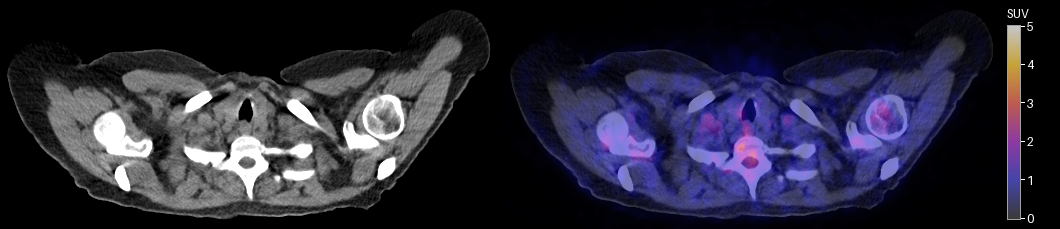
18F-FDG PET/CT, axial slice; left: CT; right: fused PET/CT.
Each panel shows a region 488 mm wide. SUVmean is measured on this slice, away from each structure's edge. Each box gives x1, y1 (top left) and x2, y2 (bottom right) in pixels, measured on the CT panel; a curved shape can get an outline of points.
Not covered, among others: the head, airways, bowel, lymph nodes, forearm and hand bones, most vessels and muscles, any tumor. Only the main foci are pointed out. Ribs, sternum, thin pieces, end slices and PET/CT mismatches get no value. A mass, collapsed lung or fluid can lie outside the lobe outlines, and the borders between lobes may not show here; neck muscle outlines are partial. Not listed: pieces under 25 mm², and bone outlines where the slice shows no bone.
The slice passes through the thoracic inlet.
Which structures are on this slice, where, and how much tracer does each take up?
Left lobe of the thyroid at x1=253 y1=109 x2=265 y2=126. Right lobe of the thyroid: x1=226 y1=106 x2=237 y2=123. Left paraspinal muscles, x1=255 y1=173 x2=280 y2=198, mean SUV 0.8. Right paraspinal muscles x1=212 y1=171 x2=242 y2=197: mean SUV 0.9. The left clavicle is at outline 290,100 301,104 310,113 320,129 308,124 290,110 287,106 287,102, mean SUV 0.5. Right clavicle: x1=184 y1=92 x2=211 y2=113. Left humerus x1=363 y1=94 x2=403 y2=140: mean SUV 1.3. Right humerus x1=94 y1=112 x2=126 y2=147: mean SUV 1.1. Left scapula, x1=344 y1=123 x2=382 y2=151 and x1=378 y1=157 x2=395 y2=179, mean SUV 1.1. Right scapula, outline 126,135 134,141 147,138 151,142 146,155 131,158 126,164 129,192 125,192 115,179 115,171 124,158 106,149, mean SUV 1.2. Vertebrae (parts of two levels), x1=232 y1=136 x2=259 y2=147 and outline 249,148 257,148 268,164 254,178 251,198 236,170 214,167 215,162 227,161 232,151, mean SUV 1.6. Right rib at x1=186 y1=148 x2=226 y2=163. Left ribs at x1=284 y1=145 x2=311 y2=156 and x1=264 y1=148 x2=282 y2=153 and x1=283 y1=171 x2=311 y2=179.